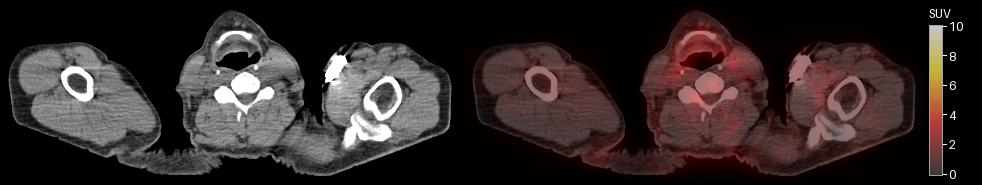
[18F]FDG PET/CT, axial view; left: CT; right: fused PET/CT.
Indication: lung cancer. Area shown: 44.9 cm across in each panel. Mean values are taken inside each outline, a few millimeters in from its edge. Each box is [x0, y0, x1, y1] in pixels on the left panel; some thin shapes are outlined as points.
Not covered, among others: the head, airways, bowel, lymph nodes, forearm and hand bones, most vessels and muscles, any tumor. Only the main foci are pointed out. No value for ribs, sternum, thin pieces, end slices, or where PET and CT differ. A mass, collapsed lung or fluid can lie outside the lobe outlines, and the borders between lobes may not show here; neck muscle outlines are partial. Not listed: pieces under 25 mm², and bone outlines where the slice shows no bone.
Level of the middle cervical spine.
Anatomy and uptake:
Left clavicle: [325, 54, 347, 78] and [344, 126, 355, 146]; SUVmean 1.4
Left humerus: [362, 76, 401, 122]; SUVmean 0.8
Right humerus: [61, 66, 93, 101]; SUVmean 1.1
Left scapula: [351, 112, 390, 140]; SUVmean 0.7
Cervical vertebrae (parts of two levels): [233, 73, 253, 92] and [251, 79, 258, 92] and [231, 82, 238, 92] and [214, 87, 247, 112] and [256, 87, 273, 101]
There is a focus of increased uptake in the middle of the neck, left of the midline, in front of the spine (peak SUV 2.9 in this picture), at [266, 60, 272, 66]. A focus of increased uptake lies in the middle of the neck, right of the midline, in front of the spine, at [213, 65, 218, 72]; peak SUV 2.9 in this picture.